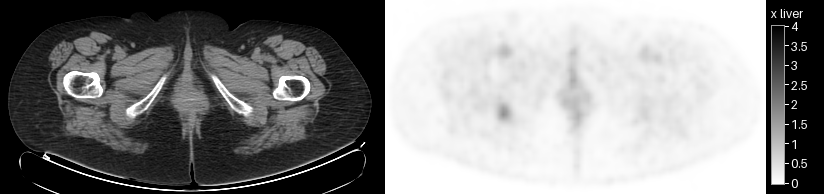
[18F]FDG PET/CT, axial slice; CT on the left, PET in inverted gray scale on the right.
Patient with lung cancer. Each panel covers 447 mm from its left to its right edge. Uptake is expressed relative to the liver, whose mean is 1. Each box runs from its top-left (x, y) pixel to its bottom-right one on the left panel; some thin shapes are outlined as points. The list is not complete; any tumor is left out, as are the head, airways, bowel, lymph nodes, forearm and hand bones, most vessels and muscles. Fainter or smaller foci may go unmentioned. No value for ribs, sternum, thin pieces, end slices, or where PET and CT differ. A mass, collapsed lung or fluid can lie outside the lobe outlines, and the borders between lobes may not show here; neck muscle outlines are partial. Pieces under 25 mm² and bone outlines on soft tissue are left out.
Pelvic level.
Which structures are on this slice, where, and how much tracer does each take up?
Anatomy and uptake:
Left gluteus maximus: (240, 108) to (310, 153); mean uptake 0.3 times the liver's
Right gluteus maximus: (63, 104) to (139, 150); mean uptake 0.3 times the liver's
Left iliopsoas: (272, 65) to (283, 76)
Right iliopsoas: (93, 60) to (103, 73)
Left inferior pubic (ischiopubic) ramus and ischium: outline (211, 75) (214, 75) (230, 94) (251, 107) (248, 116) (231, 108)
Right inferior pubic (ischiopubic) ramus and ischium: outline (163, 76) (165, 79) (147, 108) (130, 118) (126, 110) (143, 99)
Left femur: (274, 75) to (310, 101); mean uptake 0.3 times the liver's
Right femur: (63, 71) to (101, 98); mean uptake 0.4 times the liver's